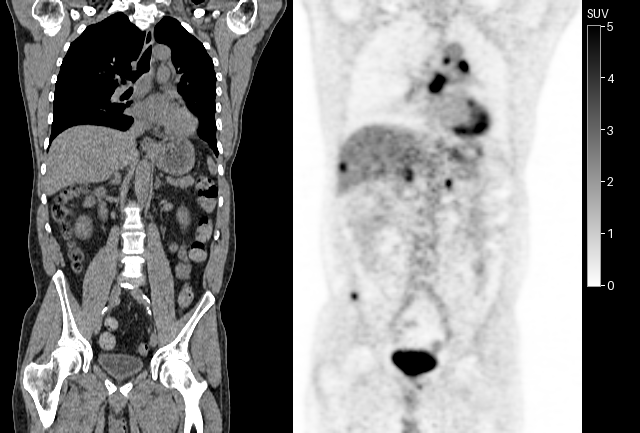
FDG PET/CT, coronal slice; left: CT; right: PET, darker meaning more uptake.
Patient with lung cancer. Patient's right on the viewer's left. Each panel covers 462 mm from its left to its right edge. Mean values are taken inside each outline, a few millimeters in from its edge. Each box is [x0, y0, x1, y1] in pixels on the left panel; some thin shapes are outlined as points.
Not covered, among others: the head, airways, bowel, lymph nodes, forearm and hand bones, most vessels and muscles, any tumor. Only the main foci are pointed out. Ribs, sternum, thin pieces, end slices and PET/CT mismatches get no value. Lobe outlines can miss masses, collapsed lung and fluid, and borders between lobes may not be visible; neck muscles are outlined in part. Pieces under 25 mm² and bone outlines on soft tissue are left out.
The plane lies in the middle of the trunk.
The left adrenal is at [154, 176, 162, 188]. Right adrenal [109, 171, 120, 185]: no mean, as the focus overlaps it. The bladder is at [98, 354, 141, 376], peak above the display maximum of SUV 5. Left kidney: [177, 204, 190, 230]. Right kidney at [74, 214, 92, 239] and [82, 195, 94, 207]. The liver is at [45, 126, 124, 194] and [126, 148, 136, 164], mean SUV 2.2. Lower lobe of the left lung at [198, 122, 217, 155]. The lower lobe of the right lung is at [49, 86, 132, 141], mean SUV 0.4. Upper lobe of the left lung [154, 17, 215, 128]: mean SUV 0.5. The upper lobe of the right lung is at [56, 13, 143, 89], mean SUV 0.4. The pancreas is at [169, 176, 193, 186], mean SUV 1.2. Spleen: [207, 156, 216, 173]. The stomach with its contents is at [152, 139, 194, 173], mean SUV 2.0. Heart muscle, [164, 105, 197, 136], mean SUV 4.1. Left atrium, [133, 94, 173, 125], mean SUV 1.6. The left ventricle is at [165, 111, 188, 128], mean SUV 2.8. The aorta is at [134, 157, 150, 201] and [153, 45, 169, 59], mean SUV 2.0. Left iliac artery at [144, 296, 149, 305]. Right iliac artery at [102, 298, 119, 314]. The left iliac vein is at [130, 287, 145, 305], mean SUV 1.6. Left external iliac vein: [150, 332, 157, 346]. Right iliac vein [108, 285, 120, 305] and [93, 317, 101, 333]: mean SUV 1.3. IVC outline 136,120 144,122 145,128 134,139 134,147 127,154 124,166 116,168 119,157 123,153 125,133: mean SUV 1.7. The portal or splenic vein is at [166, 176, 171, 181]. Pulmonary artery, [158, 67, 169, 81], mean SUV 1.9. The left gluteus medius is at [199, 307, 217, 368], mean SUV 0.6. Right gluteus medius, [27, 283, 56, 363], mean SUV 0.6. Left gluteus minimus [189, 319, 204, 372]: mean SUV 0.7. The right gluteus minimus is at outline 57,296 61,306 61,329 59,330 58,338 47,352 47,355 37,363 34,363 48,342 49,332 54,321 54,304, mean SUV 0.7. The left iliopsoas muscle is at outline 151,225 157,231 158,239 168,264 169,275 171,276 173,318 179,319 190,311 199,300 190,320 166,344 158,344 158,332 156,331 156,322 151,308 147,263 149,254 147,236, mean SUV 0.7. Right iliopsoas muscle [66, 229, 116, 336]: mean SUV 0.6. Left iliac bone and acetabulum outline 207,291 212,294 213,303 199,317 187,341 187,361 184,363 182,361 169,361 166,365 159,365 156,371 156,378 153,380 150,372 152,356 162,347 172,343 181,333 187,322 194,316: mean SUV 0.9. Left pubis: [120, 382, 131, 395]. The right iliac bone and acetabulum are at outline 57,270 63,276 63,286 70,316 79,335 87,341 91,349 91,361 86,372 82,368 82,357 78,357 72,350 59,348 64,315 62,314 59,294 52,278, mean SUV 1.0. Right body of the pubic bone: [104, 379, 115, 393]. Left clavicle: [194, 9, 203, 18]. Right clavicle [83, 6, 94, 14]: mean SUV 1.3. Left femur, [160, 360, 206, 432], mean SUV 0.5. The right femur is at [23, 347, 80, 426], mean SUV 0.4. Left humerus [226, 0, 256, 33]: mean SUV 0.5. Right humerus, [32, 0, 63, 27], mean SUV 0.5. Left scapula at [214, 11, 217, 14]. Right scapula [43, 26, 59, 35] and [71, 9, 78, 18]: mean SUV 0.8. Vertebrae (parts of 7 levels), [156, 0, 170, 5] and [122, 0, 155, 21] and [136, 21, 147, 29] and [123, 208, 140, 226] and [122, 232, 144, 252] and [122, 257, 142, 275] and [122, 285, 128, 286], mean SUV 1.4. Right ribs: [109, 0, 127, 10] and [130, 17, 132, 20] and [78, 24, 85, 33] and [64, 43, 69, 50] and [57, 58, 61, 65] and [51, 75, 56, 83] and [48, 92, 52, 100] and [48, 114, 52, 123] and [44, 137, 47, 147] and [41, 163, 45, 173] and [42, 193, 45, 201] and [46, 223, 49, 230]. The left ribs are at [157, 11, 161, 14] and [181, 22, 191, 31] and [203, 43, 208, 48] and [212, 58, 217, 65] and [216, 73, 220, 80] and [216, 88, 220, 95] and [216, 103, 220, 111] and [216, 120, 220, 130] and [217, 141, 221, 151] and [219, 165, 221, 173] and [219, 197, 221, 205] and [214, 231, 218, 239].
Focal uptake in the chest, left of the midline, at [136, 73, 152, 93]: peak above the display maximum of SUV 5. Focal uptake in the chest, left of the midline, next to the pulmonary artery and the upper lobe of the left lung, at [164, 60, 174, 72]: peak above the display maximum of SUV 5. There is a focus of increased uptake over the left adrenal (peak above the display maximum of SUV 5), at [153, 180, 157, 186]. Focal uptake in the right adrenal, at [114, 171, 118, 179]: SUV up to 4.7 here.
There is increased uptake at [47, 163, 51, 170] (peak above the display maximum of SUV 5).